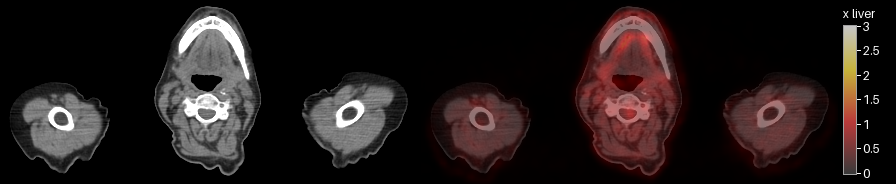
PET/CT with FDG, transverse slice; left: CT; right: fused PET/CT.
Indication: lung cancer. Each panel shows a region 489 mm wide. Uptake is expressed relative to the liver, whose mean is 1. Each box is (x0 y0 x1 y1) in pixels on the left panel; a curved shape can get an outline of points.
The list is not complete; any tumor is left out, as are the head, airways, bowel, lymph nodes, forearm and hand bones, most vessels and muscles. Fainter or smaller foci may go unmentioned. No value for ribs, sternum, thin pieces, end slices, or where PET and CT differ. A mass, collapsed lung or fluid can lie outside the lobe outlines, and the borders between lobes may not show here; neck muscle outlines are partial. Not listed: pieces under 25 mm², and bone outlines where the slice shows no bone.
Level of the upper cervical spine.
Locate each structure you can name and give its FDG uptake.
Structures:
- Left humerus: (336 101 364 126); mean uptake 0.3 times the liver's
- Right humerus: (48 107 73 130); mean uptake 0.3 times the liver's
- Cervical vertebra: (184 94 229 127); mean uptake 0.6 times the liver's